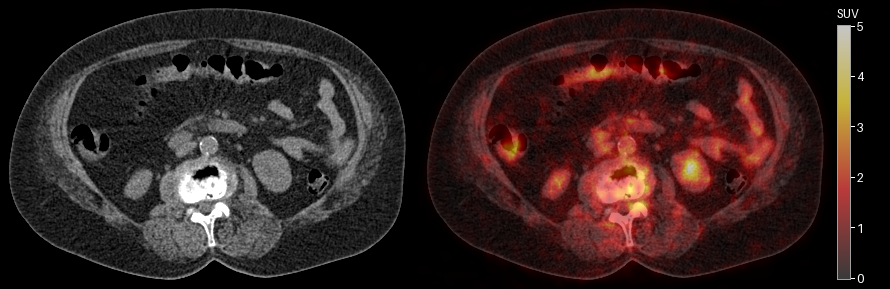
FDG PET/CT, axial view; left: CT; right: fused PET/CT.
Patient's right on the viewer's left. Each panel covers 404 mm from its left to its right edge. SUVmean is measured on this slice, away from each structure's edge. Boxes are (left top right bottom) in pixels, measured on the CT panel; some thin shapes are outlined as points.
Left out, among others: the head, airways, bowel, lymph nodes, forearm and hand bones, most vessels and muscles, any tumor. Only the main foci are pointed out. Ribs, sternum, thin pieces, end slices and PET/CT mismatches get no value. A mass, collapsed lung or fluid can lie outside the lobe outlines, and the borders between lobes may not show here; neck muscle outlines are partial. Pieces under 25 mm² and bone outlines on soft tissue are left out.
Abdomen.
Left kidney, (253 150 290 191), SUVmean 2.5. The right kidney is at (125 170 152 198), SUVmean 2.1. Aorta, (199 136 218 154), SUVmean 2.1. The inferior vena cava is at (176 141 195 155). The left deep back muscles are at (217 210 278 254), SUVmean 0.9. The right deep back muscles are at (147 218 204 255), SUVmean 1.0. The left psoas is at (239 169 256 198), SUVmean 1.0. Right psoas, (159 173 176 208), SUVmean 1.1. Vertebrae (parts of two levels): (180 177 225 202) and (217 203 230 216) and outline 215,209 220,212 220,216 213,221 214,245 209,246 205,227 191,220 191,217 194,214 207,217 and (186 209 191 214).
Increased uptake in or close to the left kidney lies at (268 163 276 174); peak SUV 4.9 in this picture.